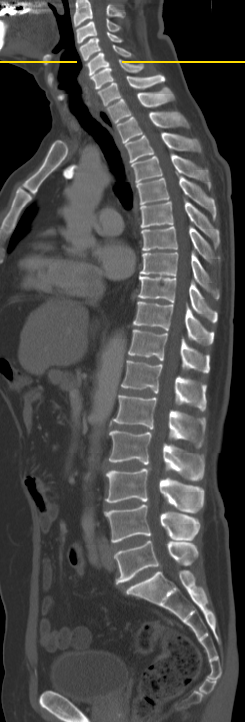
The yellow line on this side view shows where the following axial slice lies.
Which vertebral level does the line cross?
Level: C5.
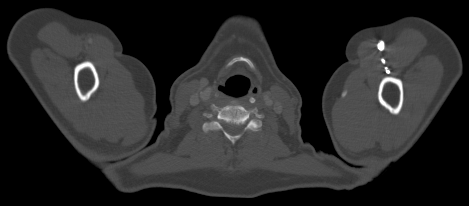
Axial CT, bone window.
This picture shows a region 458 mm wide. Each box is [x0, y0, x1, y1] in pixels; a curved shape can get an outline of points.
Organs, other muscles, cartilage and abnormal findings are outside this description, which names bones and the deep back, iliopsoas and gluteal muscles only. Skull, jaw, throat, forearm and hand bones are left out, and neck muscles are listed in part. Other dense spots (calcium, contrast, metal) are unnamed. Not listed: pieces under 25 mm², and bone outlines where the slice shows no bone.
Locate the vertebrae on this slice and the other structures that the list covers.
Structures:
- C5 vertebra: [210, 105, 263, 124] and [203, 112, 211, 118]
- Part of C6: [246, 119, 262, 128] and [203, 122, 222, 128] and [224, 132, 240, 142]
- Left humerus: [378, 71, 403, 114]
- Right humerus: [74, 60, 99, 101]
- Left deep back muscles (part): [243, 143, 257, 159]
- Right deep back muscles (part): [206, 148, 217, 158]